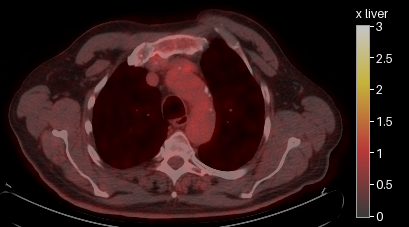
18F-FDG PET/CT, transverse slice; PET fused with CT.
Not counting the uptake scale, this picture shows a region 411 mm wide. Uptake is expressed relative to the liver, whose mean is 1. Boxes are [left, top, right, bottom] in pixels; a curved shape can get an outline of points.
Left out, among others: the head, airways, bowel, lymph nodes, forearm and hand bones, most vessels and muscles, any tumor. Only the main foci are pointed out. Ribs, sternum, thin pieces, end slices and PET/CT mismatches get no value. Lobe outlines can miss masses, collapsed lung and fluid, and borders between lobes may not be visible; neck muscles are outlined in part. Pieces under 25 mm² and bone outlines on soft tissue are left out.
Thoracic level.
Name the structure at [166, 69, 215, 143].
Aorta, about 0.7 x liver.
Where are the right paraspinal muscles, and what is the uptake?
At [139, 173, 169, 193]; about 0.3 x liver.
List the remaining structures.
Right ribs: [128, 60, 138, 65] and [95, 77, 106, 92] and [88, 97, 94, 109] and [86, 121, 91, 134] and [88, 146, 100, 166] and [158, 148, 163, 157]
Lower lobe of the left lung: [200, 136, 255, 170]; about 0.3 x liver
Left paraspinal muscles: [178, 174, 207, 192]; about 0.4 x liver
Left ribs: [230, 45, 251, 73] and [261, 86, 269, 102] and [264, 119, 269, 139] and outline 191,153 197,160 211,169 223,172 243,169 244,172 235,178 213,175 195,165 190,158
Upper lobe of the right lung: [93, 63, 167, 167]; about 0.3 x liver
Upper lobe of the left lung: [202, 42, 263, 148]; about 0.2 x liver
Right scapula: outline 54,130 65,130 67,132 67,148 72,160 100,190 107,193 106,196 95,193 91,182 81,174 70,160 65,141 56,136 53,133
Vertebrae (parts of two levels): [165, 132, 191, 152] and outline 167,149 186,154 188,162 203,174 185,171 173,182 167,173 154,169 164,159
Sternum: [151, 35, 201, 58]
Left scapula: outline 289,138 296,138 299,142 297,145 288,150 279,169 269,177 260,181 248,197 243,197 241,195 248,193 256,182 268,176 277,168 286,149